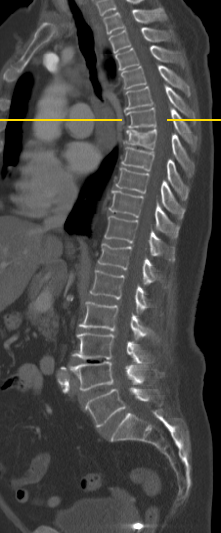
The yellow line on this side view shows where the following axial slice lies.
The line crosses the T6 vertebral body.
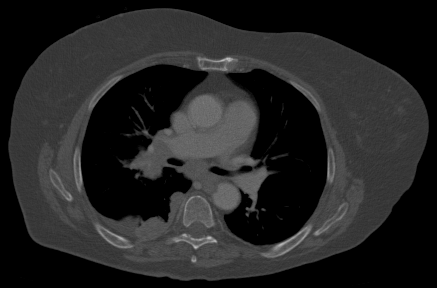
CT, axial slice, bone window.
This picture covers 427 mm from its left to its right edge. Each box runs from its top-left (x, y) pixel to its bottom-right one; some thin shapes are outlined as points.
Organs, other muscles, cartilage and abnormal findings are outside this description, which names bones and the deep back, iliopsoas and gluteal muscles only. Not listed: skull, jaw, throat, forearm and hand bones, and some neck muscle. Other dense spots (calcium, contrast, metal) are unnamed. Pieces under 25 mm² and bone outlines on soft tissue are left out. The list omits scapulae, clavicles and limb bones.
Part of T5 at (191, 255) to (195, 261). T6 vertebra: (184, 196) to (214, 227) and (167, 233) to (217, 247). The left 4th rib is at (292, 82) to (320, 110). Left 5th rib at (327, 148) to (334, 183). Left 6th rib: outline (308, 225) (311, 227) (307, 234) (289, 251) (275, 257) (265, 257) (261, 254) (270, 252) (275, 245) (297, 235). The right 4th rib is at (88, 76) to (120, 109). The right 5th rib is at (73, 150) to (81, 191). Right 6th rib at outline (96, 225) (100, 225) (106, 228) (108, 232) (126, 239) (127, 243) (132, 246) (114, 246) (102, 237). Sternum at (198, 57) to (229, 70). Left deep back muscles at (199, 245) to (235, 261). The right deep back muscles are at (150, 242) to (189, 258).